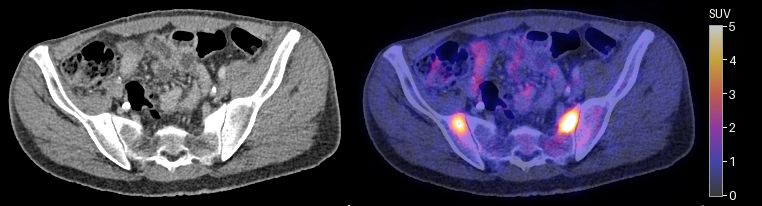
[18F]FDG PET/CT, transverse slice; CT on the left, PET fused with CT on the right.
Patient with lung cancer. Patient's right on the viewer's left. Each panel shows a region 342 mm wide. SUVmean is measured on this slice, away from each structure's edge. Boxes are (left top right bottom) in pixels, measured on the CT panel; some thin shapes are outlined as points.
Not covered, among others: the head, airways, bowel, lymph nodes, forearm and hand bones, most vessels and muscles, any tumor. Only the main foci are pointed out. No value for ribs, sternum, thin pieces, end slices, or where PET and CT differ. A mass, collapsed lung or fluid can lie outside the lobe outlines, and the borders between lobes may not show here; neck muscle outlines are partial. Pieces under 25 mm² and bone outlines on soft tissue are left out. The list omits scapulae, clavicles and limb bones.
The slice passes through the pelvis.
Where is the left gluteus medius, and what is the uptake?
Outline 310,50 317,52 323,65 323,94 319,107 300,120 255,137 253,133 270,108 297,89; SUVmean 0.6.
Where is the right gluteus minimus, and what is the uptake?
Outline 33,65 37,67 55,103 69,117 53,109 38,94 32,83; SUVmean 0.6.
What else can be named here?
Left gluteus maximus: outline 303,125 311,125 314,134 300,151 232,174 221,171 233,159 261,142 279,138; SUVmean 0.5
Left iliac vein: (216 78 228 95)
Sacrum: (113 107 224 169); SUVmean 1.2 outside the focus
Left hip bone: outline 291,29 298,31 299,37 287,57 281,82 259,106 246,139 232,156 222,159 222,129 228,104 252,94 262,83 280,44; SUVmean 1.2
Left gluteus minimus: outline 300,42 308,51 296,84 285,97 266,106 264,102 283,80 290,50; SUVmean 0.7
Right iliac artery: (113 78 120 83)
Right hip bone: outline 38,46 47,47 47,56 61,88 79,109 88,115 110,115 110,123 129,168 122,168 102,154 84,124 55,102 41,67 30,56; SUVmean 1.0 outside the focus
Right iliac vein: (115 85 122 97)
Right iliopsoas: (63 81 114 114); SUVmean 0.8
Left iliac artery: (218 65 226 77)
Right gluteus maximus: outline 38,141 63,145 117,165 129,177 104,177 53,160 39,149; SUVmean 0.5
Right deep back muscles: (144 164 169 180); SUVmean 0.5
Left iliopsoas: (226 33 283 95); SUVmean 0.7
Left deep back muscles: (178 165 203 178); SUVmean 0.5
Right gluteus medius: (16 82 92 148); SUVmean 0.6
Focal uptake in the sacrum, at (207 112 222 131): peak above SUV 5, the top of the scale. There is a focus of increased uptake in the right hip bone (peak above SUV 5, the top of the scale), at (100 118 109 129).